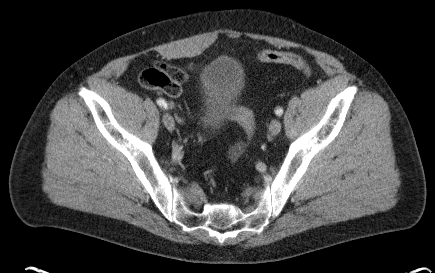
CT, axial slice, soft-tissue window.
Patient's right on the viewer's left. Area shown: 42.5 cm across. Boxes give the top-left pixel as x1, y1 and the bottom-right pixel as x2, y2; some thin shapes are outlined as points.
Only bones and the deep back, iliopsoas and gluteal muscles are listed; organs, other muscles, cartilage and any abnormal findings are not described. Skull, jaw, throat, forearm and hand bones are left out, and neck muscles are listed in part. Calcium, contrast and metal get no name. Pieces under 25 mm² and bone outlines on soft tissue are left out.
Pelvis.
[{"structure": "left ilium", "location": "outline 353,86 355,93 340,130 313,155 281,210 274,213 271,183 281,170 291,143 321,119 331,98"}, {"structure": "right ilium", "location": "outline 84,88 103,98 115,119 149,144 153,159 169,181 172,194 169,211 162,213 130,160 99,130 88,104 79,94"}, {"structure": "sacrum", "location": "x1=173 y1=186 x2=270 y2=242"}, {"structure": "left gluteus maximus", "location": "outline 388,171 392,171 395,188 393,199 384,207 308,225 278,239 268,237 268,231 277,221 311,201 346,191 351,184"}, {"structure": "right gluteus maximus", "location": "outline 50,174 67,183 104,189 161,215 169,221 178,237 171,239 126,220 60,202 48,190"}, {"structure": "left gluteus medius", "location": "x1=301 y1=101 x2=390 y2=196"}, {"structure": "right gluteus medius", "location": "x1=47 y1=108 x2=139 y2=191"}, {"structure": "left gluteus minimus", "location": "outline 356,95 366,95 372,100 357,133 335,153 316,159 318,152 341,130 351,100"}, {"structure": "right gluteus minimus", "location": "outline 73,98 84,104 98,130 126,158 127,167 97,150 79,130 70,110"}, {"structure": "left iliopsoas", "location": "x1=284 y1=75 x2=346 y2=136"}, {"structure": "right iliopsoas", "location": "x1=91 y1=81 x2=156 y2=139"}]